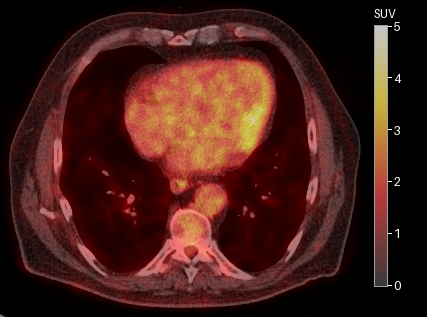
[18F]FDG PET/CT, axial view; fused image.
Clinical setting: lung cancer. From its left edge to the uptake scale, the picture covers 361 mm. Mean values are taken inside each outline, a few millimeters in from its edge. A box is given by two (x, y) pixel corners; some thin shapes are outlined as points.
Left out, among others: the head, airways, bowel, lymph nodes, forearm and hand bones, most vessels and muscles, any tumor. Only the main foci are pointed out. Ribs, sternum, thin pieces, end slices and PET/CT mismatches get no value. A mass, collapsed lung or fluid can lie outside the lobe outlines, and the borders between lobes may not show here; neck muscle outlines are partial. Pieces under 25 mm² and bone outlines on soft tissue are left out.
Thoracic level.
| Structure | Location | Uptake |
|---|---|---|
| left lower lobe | (221, 123)-(309, 270) | SUVmean 0.7 |
| right lower lobe | (60, 133)-(173, 272) | SUVmean 0.7 |
| right middle lobe | (64, 46)-(163, 142) | SUVmean 0.5 |
| left upper lobe | outline (245, 42) (267, 43) (286, 60) (300, 88) (304, 122) (285, 124) (271, 133) (278, 110) (278, 74) (266, 51) | SUVmean 0.5 |
| myocardium | outline (241, 62) (258, 62) (269, 69) (275, 82) (275, 101) (260, 144) (244, 158) (228, 161) (225, 156) (247, 141) (264, 108) (267, 82) (261, 72) (253, 68) (239, 71) (209, 112) (197, 118) (190, 128) (187, 119) (214, 82) | SUVmean 2.4 |
| left atrium | (168, 131)-(224, 173) | SUVmean 2.4 |
| right atrium | (124, 91)-(186, 155) | SUVmean 2.2 |
| left ventricle | (191, 69)-(266, 155) | SUVmean 2.6 |
| right ventricle | (153, 57)-(240, 119) | SUVmean 2.1 |
| aorta | (194, 183)-(227, 215) | SUVmean 2.3 |
| left deep back muscles | (196, 268)-(236, 290) | SUVmean 0.7 |
| right deep back muscles | (144, 268)-(186, 289) | SUVmean 0.7 |
| right scapula | (41, 209)-(53, 217) | - |
| sternum | (169, 35)-(190, 44) | - |
| vertebrae (parts of two levels) | (170, 209)-(210, 261) and (185, 266)-(196, 281) | SUVmean 2.2 |
| right ribs | (54, 140)-(61, 173) and (60, 199)-(72, 221) and outline (169, 240) (173, 247) (157, 270) (146, 275) (137, 275) (159, 254) and (79, 245)-(106, 275) | - |
| left ribs | (308, 120)-(315, 153) and (307, 179)-(317, 204) and (285, 233)-(301, 261) and outline (212, 241) (218, 251) (237, 270) (250, 276) (249, 278) (239, 278) (226, 273) (209, 252) | - |